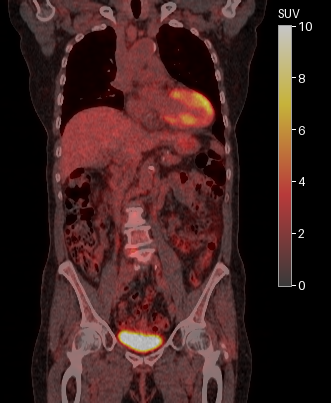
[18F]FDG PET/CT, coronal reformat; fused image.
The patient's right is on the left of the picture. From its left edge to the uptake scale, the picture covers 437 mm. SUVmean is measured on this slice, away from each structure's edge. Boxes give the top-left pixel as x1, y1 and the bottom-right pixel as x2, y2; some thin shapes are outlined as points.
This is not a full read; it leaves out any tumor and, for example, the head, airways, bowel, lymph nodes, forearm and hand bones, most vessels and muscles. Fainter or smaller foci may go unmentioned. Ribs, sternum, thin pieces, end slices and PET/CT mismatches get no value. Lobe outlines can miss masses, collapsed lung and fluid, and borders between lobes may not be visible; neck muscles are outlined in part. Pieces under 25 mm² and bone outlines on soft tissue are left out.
The plane lies in the middle of the trunk.
| Structure | Location | Uptake |
|---|---|---|
| urinary bladder | x1=118 y1=330 x2=161 y2=351 | peak above SUV 10, the top of the scale |
| gallbladder | x1=93 y1=159 x2=103 y2=168 | - |
| liver | x1=60 y1=107 x2=186 y2=181 | SUVmean 2.5 |
| left lower lobe | x1=216 y1=135 x2=224 y2=143 | - |
| right lower lobe | x1=60 y1=111 x2=77 y2=132 | - |
| right middle lobe | x1=61 y1=86 x2=122 y2=119 | SUVmean 0.6 |
| left upper lobe | x1=157 y1=26 x2=223 y2=134 | SUVmean 0.5 |
| right upper lobe | x1=64 y1=28 x2=114 y2=91 | SUVmean 0.5 |
| pancreas | x1=164 y1=154 x2=180 y2=166 and x1=125 y1=167 x2=133 y2=175 | SUVmean 2.1 |
| spleen | x1=211 y1=141 x2=221 y2=155 | - |
| stomach | x1=167 y1=135 x2=199 y2=155 | SUVmean 2.7 |
| left thyroid lobe | x1=139 y1=0 x2=147 y2=20 | - |
| right thyroid lobe | x1=123 y1=0 x2=132 y2=20 | - |
| myocardium | outline 174,88 189,88 206,97 212,105 212,121 204,128 195,128 194,130 173,128 164,123 162,116 166,116 172,122 183,126 197,126 208,119 209,112 201,98 190,93 170,95 171,90 | SUVmean 3.6 |
| left atrium | x1=138 y1=88 x2=149 y2=102 and x1=157 y1=103 x2=165 y2=111 | - |
| right atrium | x1=126 y1=97 x2=154 y2=121 | SUVmean 2.0 |
| left ventricle | x1=162 y1=94 x2=208 y2=125 | SUVmean 3.6 |
| aorta | x1=129 y1=39 x2=154 y2=70 and outline 148,159 152,161 150,185 146,190 137,192 126,200 126,193 129,193 138,185 141,167 | SUVmean 1.8 |
| left iliac artery | x1=160 y1=274 x2=168 y2=291 and x1=155 y1=264 x2=159 y2=271 | - |
| left external iliac artery | x1=169 y1=302 x2=173 y2=305 | - |
| left iliac vein | x1=150 y1=255 x2=159 y2=265 | - |
| left external iliac vein | x1=167 y1=306 x2=174 y2=316 | - |
| right iliac vein | outline 125,262 127,262 128,273 121,283 117,299 114,302 114,306 112,306 115,292 117,291 120,264 124,264 | SUVmean 1.7 |
| inferior vena cava | x1=113 y1=180 x2=125 y2=213 | SUVmean 2.1 |
| portal and splenic vein | x1=111 y1=152 x2=121 y2=156 | - |
| pulmonary artery | x1=141 y1=58 x2=163 y2=80 | SUVmean 1.7 |
| left gluteus medius | x1=216 y1=277 x2=232 y2=336 | SUVmean 1.1 |
| right gluteus medius | x1=49 y1=285 x2=67 y2=340 | SUVmean 0.8 |
| left gluteus minimus | x1=207 y1=291 x2=221 y2=336 | SUVmean 0.9 |
| right gluteus minimus | x1=65 y1=283 x2=78 y2=331 | SUVmean 0.9 |
| left iliopsoas | outline 155,223 157,223 166,245 171,249 179,264 180,278 182,279 185,294 197,289 210,274 207,284 197,298 196,303 187,316 180,320 176,318 172,296 162,273 158,244 153,231 and x1=194 y1=360 x2=202 y2=374 | SUVmean 0.9 |
| right iliopsoas | x1=78 y1=255 x2=116 y2=320 and x1=83 y1=360 x2=88 y2=368 | SUVmean 1.0 |
| left hip bone | outline 217,262 222,262 227,268 227,275 221,276 208,294 203,313 203,327 201,329 193,329 178,350 172,346 166,346 152,365 144,363 144,356 163,347 176,326 191,314 202,292 205,290 | SUVmean 1.2 |
| right ilium and acetabulum | outline 65,261 69,261 72,264 74,273 94,312 101,321 105,322 116,339 117,342 111,350 104,348 103,343 95,333 82,329 80,325 82,311 75,289 67,277 59,273 59,266 | SUVmean 1.3 |
| right pubic bone | x1=125 y1=351 x2=142 y2=366 | SUVmean 1.5 |
| left clavicle | x1=161 y1=2 x2=175 y2=20 | SUVmean 0.7 |
| right clavicle | x1=100 y1=7 x2=113 y2=20 | SUVmean 0.9 |
| left femur | x1=186 y1=328 x2=221 y2=402 and x1=222 y1=345 x2=227 y2=357 | SUVmean 0.6 |
| right femur | x1=61 y1=328 x2=100 y2=402 | SUVmean 0.8 |
| left humerus | x1=222 y1=0 x2=239 y2=18 | SUVmean 0.7 |
| right humerus | x1=33 y1=0 x2=53 y2=21 | SUVmean 0.7 |
| vertebrae (parts of three levels) | x1=126 y1=208 x2=144 y2=226 and x1=124 y1=227 x2=150 y2=246 and x1=131 y1=249 x2=154 y2=261 and x1=134 y1=266 x2=138 y2=269 | SUVmean 2.1 |
| right ribs | x1=92 y1=24 x2=105 y2=31 and x1=75 y1=34 x2=83 y2=42 and x1=66 y1=45 x2=72 y2=51 and x1=61 y1=58 x2=66 y2=66 and x1=60 y1=75 x2=64 y2=85 and x1=57 y1=94 x2=62 y2=104 and x1=56 y1=118 x2=60 y2=128 and x1=56 y1=146 x2=60 y2=156 and x1=56 y1=172 x2=58 y2=181 and x1=59 y1=191 x2=61 y2=198 | - |
| left ribs | x1=170 y1=21 x2=182 y2=27 and x1=190 y1=28 x2=197 y2=35 and x1=204 y1=39 x2=210 y2=48 and x1=211 y1=54 x2=215 y2=63 and x1=216 y1=71 x2=219 y2=80 and x1=219 y1=92 x2=224 y2=102 and x1=223 y1=116 x2=227 y2=126 and x1=225 y1=142 x2=229 y2=153 and x1=227 y1=169 x2=229 y2=179 | - |